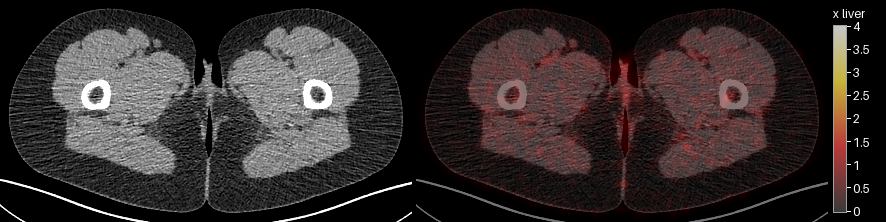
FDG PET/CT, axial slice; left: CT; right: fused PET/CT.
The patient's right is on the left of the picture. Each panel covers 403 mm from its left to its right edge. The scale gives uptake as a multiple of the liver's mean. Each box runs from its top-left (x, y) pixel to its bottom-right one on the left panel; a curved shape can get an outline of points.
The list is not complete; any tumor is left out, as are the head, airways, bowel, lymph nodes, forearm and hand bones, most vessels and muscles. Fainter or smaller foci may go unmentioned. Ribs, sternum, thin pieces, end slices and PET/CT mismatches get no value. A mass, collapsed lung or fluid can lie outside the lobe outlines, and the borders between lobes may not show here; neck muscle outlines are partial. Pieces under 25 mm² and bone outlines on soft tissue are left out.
Level of the upper thighs, below the pelvic bones.
[{"structure": "left gluteus maximus", "location": "(246, 118) to (346, 176)", "uptake": "mean uptake 0.3 times the liver's"}, {"structure": "right gluteus maximus", "location": "(69, 118) to (171, 171)", "uptake": "mean uptake 0.3 times the liver's"}, {"structure": "left femur", "location": "(303, 79) to (332, 108)", "uptake": "mean uptake 0.4 times the liver's"}, {"structure": "right femur", "location": "(81, 79) to (110, 109)", "uptake": "mean uptake 0.4 times the liver's"}]